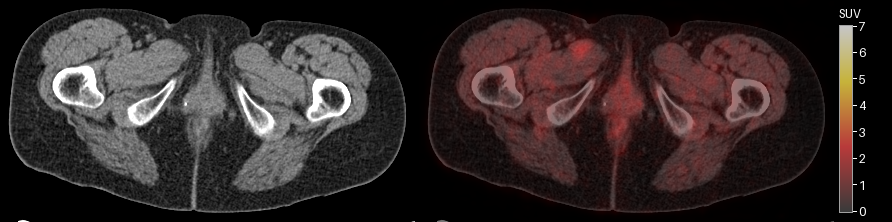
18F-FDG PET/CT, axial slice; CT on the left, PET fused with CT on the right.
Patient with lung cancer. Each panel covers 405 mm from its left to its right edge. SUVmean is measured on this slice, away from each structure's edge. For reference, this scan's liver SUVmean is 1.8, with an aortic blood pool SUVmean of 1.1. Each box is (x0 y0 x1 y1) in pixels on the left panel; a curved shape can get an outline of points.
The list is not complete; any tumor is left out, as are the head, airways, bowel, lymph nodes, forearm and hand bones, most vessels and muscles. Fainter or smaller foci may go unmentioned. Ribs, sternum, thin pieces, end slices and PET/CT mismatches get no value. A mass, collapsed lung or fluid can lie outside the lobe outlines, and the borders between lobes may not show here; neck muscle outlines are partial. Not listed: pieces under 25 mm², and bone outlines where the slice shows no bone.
Pelvic level.
Left gluteus maximus, (239 135 312 190), SUVmean about 0.6. Right gluteus maximus (76 120 155 181): SUVmean about 0.6. The left inferior pubic (ischiopubic) ramus and ischium are at (237 85 275 134), SUVmean about 0.6. Right inferior pubic (ischiopubic) ramus and ischium, (128 79 175 124), SUVmean about 0.7. Left femur (307 79 350 121): SUVmean about 0.6. Right femur, (52 65 103 107), SUVmean about 0.6.